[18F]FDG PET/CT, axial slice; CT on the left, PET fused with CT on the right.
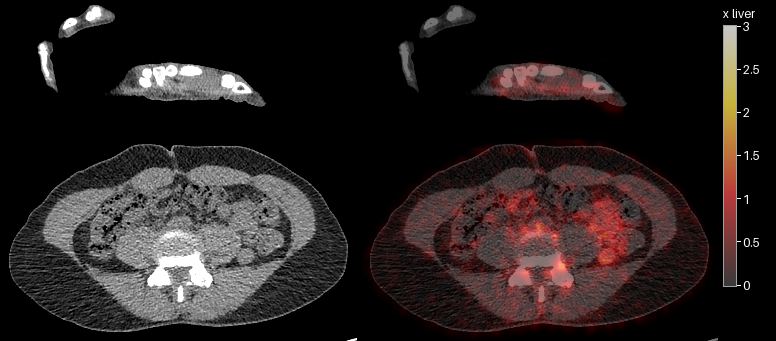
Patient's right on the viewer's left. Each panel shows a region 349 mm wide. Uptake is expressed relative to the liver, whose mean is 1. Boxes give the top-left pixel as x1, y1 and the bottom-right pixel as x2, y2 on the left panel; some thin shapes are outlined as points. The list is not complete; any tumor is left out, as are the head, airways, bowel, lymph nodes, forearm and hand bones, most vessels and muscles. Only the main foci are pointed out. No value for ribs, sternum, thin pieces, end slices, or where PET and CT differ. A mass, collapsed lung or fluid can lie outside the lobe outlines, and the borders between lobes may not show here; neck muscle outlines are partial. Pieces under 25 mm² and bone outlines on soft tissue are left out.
Abdominal level.
[{"structure": "left common iliac artery", "location": "x1=184 y1=218 x2=190 y2=226"}, {"structure": "left deep back muscles", "location": "x1=187 y1=273 x2=252 y2=317", "uptake": "mean uptake 0.2 times the liver's"}, {"structure": "right deep back muscles", "location": "x1=110 y1=280 x2=175 y2=319", "uptake": "mean uptake 0.3 times the liver's"}, {"structure": "left psoas", "location": "x1=200 y1=226 x2=238 y2=260", "uptake": "mean uptake 0.2 times the liver's"}, {"structure": "right psoas", "location": "x1=116 y1=226 x2=155 y2=265", "uptake": "mean uptake 0.2 times the liver's"}, {"structure": "vertebrae (parts of two levels)", "location": "outline 196,252 199,262 210,275 209,285 205,285 207,280 203,276 191,272 192,265 164,266 166,274 157,277 152,285 148,283 151,273 160,265 160,258 186,257 and x1=156 y1=275 x2=169 y2=285 and x1=193 y1=277 x2=204 y2=285 and x1=179 y1=289 x2=183 y2=300"}]